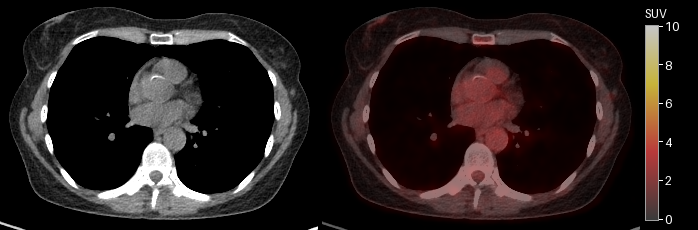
[18F]FDG PET/CT, axial view; CT on the left, PET fused with CT on the right.
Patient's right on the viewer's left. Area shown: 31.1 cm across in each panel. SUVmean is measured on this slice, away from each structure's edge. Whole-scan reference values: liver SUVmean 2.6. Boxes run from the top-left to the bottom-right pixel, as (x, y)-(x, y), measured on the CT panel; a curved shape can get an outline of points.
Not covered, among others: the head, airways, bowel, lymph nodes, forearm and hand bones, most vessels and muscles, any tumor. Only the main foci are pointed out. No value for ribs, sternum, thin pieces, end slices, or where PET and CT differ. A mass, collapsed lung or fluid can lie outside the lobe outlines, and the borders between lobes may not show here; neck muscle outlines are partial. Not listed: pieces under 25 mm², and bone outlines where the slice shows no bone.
The slice passes through the chest.
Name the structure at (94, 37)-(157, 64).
Right upper lobe.
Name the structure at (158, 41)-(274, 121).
Left upper lobe, SUVmean 0.3, well below the liver.
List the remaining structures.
Aorta: (141, 76)-(169, 100) and (164, 128)-(186, 150); SUVmean 2.0, below the liver
Right middle lobe: (50, 39)-(140, 109); SUVmean 0.3, well below the liver
Right ventricle: (158, 60)-(186, 83); SUVmean 1.5, below the liver
Left ribs: (230, 35)-(246, 45) and (269, 72)-(275, 85) and (274, 103)-(280, 119) and (264, 137)-(272, 156) and outline (173, 168) (184, 186) (208, 198) (198, 199) (184, 195) (170, 176) and (233, 174)-(252, 193)
Right ribs: (73, 32)-(95, 44) and (47, 73)-(55, 87) and (41, 106)-(46, 121) and (45, 136)-(52, 154) and outline (139, 168) (141, 170) (140, 177) (126, 192) (111, 197) (100, 196) (104, 192) (115, 190) (126, 184) and (61, 170)-(76, 187)
Vertebrae (parts of two levels): (128, 144)-(170, 193) and (152, 189)-(157, 204)
Left lower lobe: (174, 117)-(272, 192); SUVmean 0.5, well below the liver
Left atrium: (132, 102)-(182, 127); SUVmean 1.8, below the liver
Sternum: (150, 34)-(173, 43)
Right atrium: (127, 77)-(138, 101)
Left deep back muscles: (158, 191)-(194, 211); SUVmean 0.9
Right deep back muscles: (121, 190)-(149, 207); SUVmean 0.9
Right lower lobe: (47, 97)-(152, 189); SUVmean 0.4, well below the liver